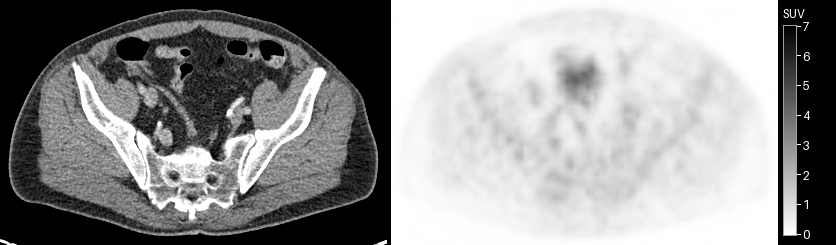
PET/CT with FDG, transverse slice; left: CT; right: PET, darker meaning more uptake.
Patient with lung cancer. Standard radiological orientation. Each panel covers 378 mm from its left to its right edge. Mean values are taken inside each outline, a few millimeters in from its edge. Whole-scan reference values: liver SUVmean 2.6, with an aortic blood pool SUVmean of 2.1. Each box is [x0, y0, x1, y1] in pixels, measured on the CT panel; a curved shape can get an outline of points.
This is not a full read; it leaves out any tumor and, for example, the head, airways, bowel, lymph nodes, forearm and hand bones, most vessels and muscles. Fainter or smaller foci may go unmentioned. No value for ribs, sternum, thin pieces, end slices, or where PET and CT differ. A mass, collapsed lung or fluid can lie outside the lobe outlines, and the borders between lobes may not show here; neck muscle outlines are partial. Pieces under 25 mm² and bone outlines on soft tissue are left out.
Pelvic level.
Structures:
Left iliac artery: [244, 107, 251, 114]
Right iliac artery: [138, 84, 144, 94]
Left iliac vein: [232, 107, 243, 124]
Right iliac vein: [144, 88, 157, 106]
Left deep back muscles: [205, 207, 221, 220]
Right deep back muscles: [164, 207, 184, 220]
Left gluteus maximus: outline 322,175 331,175 335,179 325,191 279,204 244,220 236,218 236,210 242,204 265,190; SUVmean 0.5
Right gluteus maximus: [41, 156, 154, 221]; SUVmean 0.5
Left gluteus medius: outline 341,90 348,93 351,115 340,160 315,171 287,175 268,183 262,180 273,162 309,141 324,126 330,105; SUVmean 0.7
Right gluteus medius: outline 50,81 57,82 60,88 61,106 67,121 79,135 117,156 123,164 120,169 108,171 92,164 62,160 45,151 41,104 42,90; SUVmean 0.7
Left gluteus minimus: outline 324,81 334,85 335,94 320,129 309,140 286,146 309,124 316,92; SUVmean 0.7
Right gluteus minimus: outline 64,73 69,73 74,81 81,111 106,136 109,146 88,137 73,123 62,94 61,76; SUVmean 0.8
Left iliopsoas: [252, 68, 312, 127]; SUVmean 0.8
Right iliopsoas: [82, 64, 137, 118]; SUVmean 0.7
Left ilium: outline 315,68 321,68 325,77 315,92 308,124 272,153 251,186 241,192 239,179 255,144 253,136 256,130 278,127 292,114 312,81; SUVmean 1.3
Right ilium: outline 73,64 78,65 92,82 101,103 134,128 134,141 144,164 143,186 139,186 113,142 85,114; SUVmean 1.3
Sacrum: [138, 135, 254, 220]; SUVmean 1.2
There is also increased uptake at [180, 76, 186, 83] (peak SUV 4.4 in this picture).